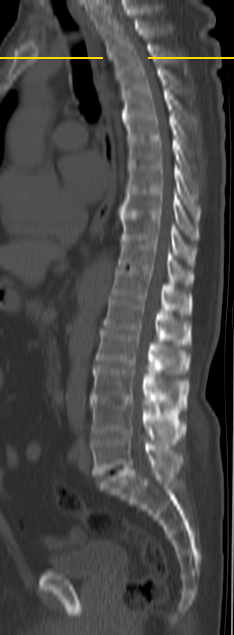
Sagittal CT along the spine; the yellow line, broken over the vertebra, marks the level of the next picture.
The line crosses the T3 vertebral body.
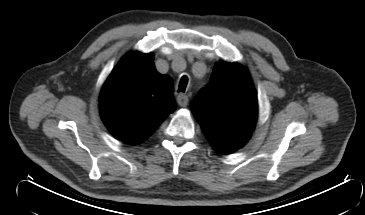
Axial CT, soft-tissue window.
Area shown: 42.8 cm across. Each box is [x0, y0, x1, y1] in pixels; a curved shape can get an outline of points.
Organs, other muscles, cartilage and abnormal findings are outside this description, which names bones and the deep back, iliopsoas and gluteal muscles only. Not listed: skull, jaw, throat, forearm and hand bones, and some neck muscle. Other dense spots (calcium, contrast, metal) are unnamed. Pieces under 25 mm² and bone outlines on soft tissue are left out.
Structures:
- T3 vertebra: [166, 111, 193, 138] and outline 164,141 176,147 188,143 195,146 185,151 179,158 177,173 173,172 174,158 163,145
- Left 1st rib: [227, 43, 241, 61]
- Left 2nd rib: [258, 89, 268, 123]
- Left 3rd rib: [223, 154, 240, 163]
- Right 1st rib: [136, 31, 153, 53]
- Right 2nd rib: [96, 62, 112, 86]
- Right 3rd rib: [104, 135, 120, 150]
- Sternum: [165, 29, 215, 50]
- Right clavicle: [161, 45, 171, 53]
- Left scapula: outline 293,120 303,122 305,131 290,139 278,165 276,178 268,177 273,162 262,156 236,168 259,153 271,153
- Right scapula: outline 61,121 75,122 81,142 92,154 96,156 103,151 114,151 130,163 132,168 113,154 103,155 96,160 99,176 91,177 89,174 92,160 89,153 78,143 71,129 59,126
- Left deep back muscles: [181, 152, 205, 171]
- Right deep back muscles: [146, 148, 172, 170]